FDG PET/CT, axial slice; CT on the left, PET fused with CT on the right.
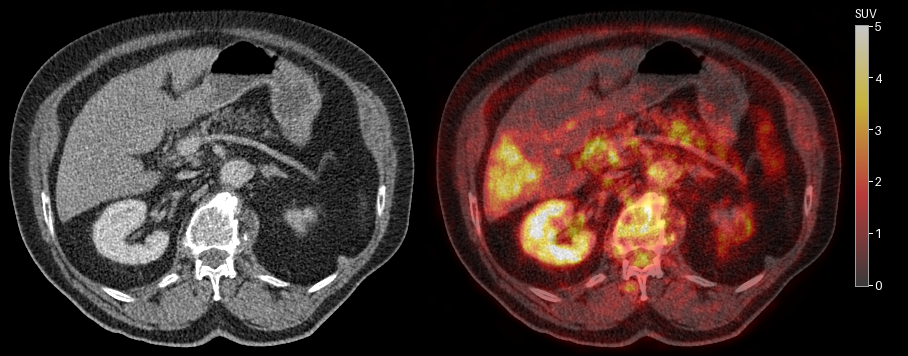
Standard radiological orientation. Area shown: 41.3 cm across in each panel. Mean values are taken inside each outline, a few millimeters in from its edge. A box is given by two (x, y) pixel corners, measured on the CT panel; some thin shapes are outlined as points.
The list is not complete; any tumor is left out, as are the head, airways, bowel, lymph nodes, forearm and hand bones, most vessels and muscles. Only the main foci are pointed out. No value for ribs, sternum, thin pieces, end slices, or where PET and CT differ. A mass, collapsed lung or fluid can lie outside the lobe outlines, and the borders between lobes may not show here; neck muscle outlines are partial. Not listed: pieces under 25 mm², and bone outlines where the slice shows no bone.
The slice passes through the abdomen.
Left adrenal gland: (260, 164)-(286, 179). The left kidney is at (286, 209)-(314, 229). Right kidney (93, 200)-(169, 263): SUVmean about 3.9. Liver (55, 46)-(220, 222): SUVmean about 1.5. Pancreas, (190, 107)-(276, 139), SUVmean about 1.8. The spleen is at (361, 201)-(365, 209). Stomach (174, 41)-(320, 148): SUVmean about 0.4. Aorta, (220, 160)-(251, 188), SUVmean about 2.5. Inferior vena cava at (177, 170)-(196, 179). Portal and splenic vein outline (218, 134) (249, 138) (265, 144) (299, 161) (319, 177) (319, 183) (256, 146) (218, 139) (215, 137) and (175, 137)-(200, 156): SUVmean about 2.0. The left deep back muscles are at (223, 277)-(300, 325), SUVmean about 0.8. The right deep back muscles are at (133, 281)-(209, 325), SUVmean about 1.0. Vertebrae (parts of two levels) (184, 194)-(237, 251) and (227, 258)-(234, 277) and outline (204, 266) (214, 271) (220, 266) (225, 266) (228, 272) (228, 274) (221, 274) (217, 280) (219, 299) (214, 297) (214, 284) (209, 275) (201, 276) (201, 269): SUVmean about 2.9 outside the focus. Right ribs at (43, 194)-(52, 234) and (160, 274)-(177, 286) and (104, 289)-(132, 300). Left ribs at (378, 186)-(383, 214) and (307, 275)-(334, 291) and (258, 275)-(285, 285).
Increased uptake in or close to the right kidney lies at (102, 204)-(135, 239), (118, 244)-(151, 260) and (120, 230)-(126, 241); brightest of these: peak over SUV 5, where the scale ends.
There is a focus of increased uptake in the spine (peak SUV 4.9 in this picture), at (213, 224)-(220, 232).